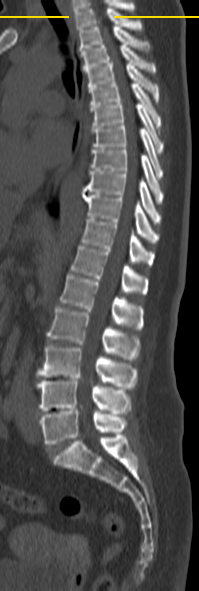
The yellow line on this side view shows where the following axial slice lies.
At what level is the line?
The line crosses the T1 vertebral body.
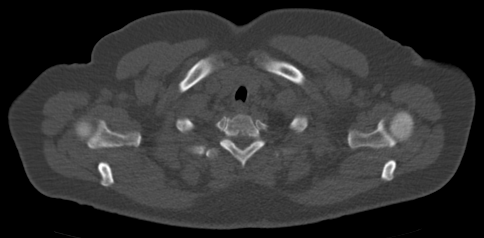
CT, axial slice, bone window.
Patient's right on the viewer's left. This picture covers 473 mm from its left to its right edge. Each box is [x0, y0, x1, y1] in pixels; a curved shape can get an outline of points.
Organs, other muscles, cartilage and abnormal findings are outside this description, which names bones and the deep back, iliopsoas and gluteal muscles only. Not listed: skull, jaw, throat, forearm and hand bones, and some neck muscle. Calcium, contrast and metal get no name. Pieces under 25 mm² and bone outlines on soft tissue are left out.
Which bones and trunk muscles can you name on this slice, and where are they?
T1 vertebra at [224, 115, 258, 137] and [219, 140, 264, 164]. The part of T2 is at [207, 148, 217, 156]. Left 1st rib: [290, 118, 306, 131] and [259, 122, 266, 129]. Right 1st rib at [176, 118, 194, 131] and [216, 122, 221, 128]. The right 2nd rib is at [191, 145, 206, 153]. The left clavicle is at [259, 55, 305, 86]. The right clavicle is at [178, 56, 221, 92]. Left humerus: [388, 111, 414, 141]. Right humerus: [75, 119, 93, 141]. The left scapula is at [348, 117, 397, 149] and [381, 159, 395, 180]. Right scapula at [85, 119, 140, 151] and [98, 159, 113, 185]. Left deep back muscles at [249, 152, 280, 181]. The right deep back muscles are at [207, 152, 237, 181].